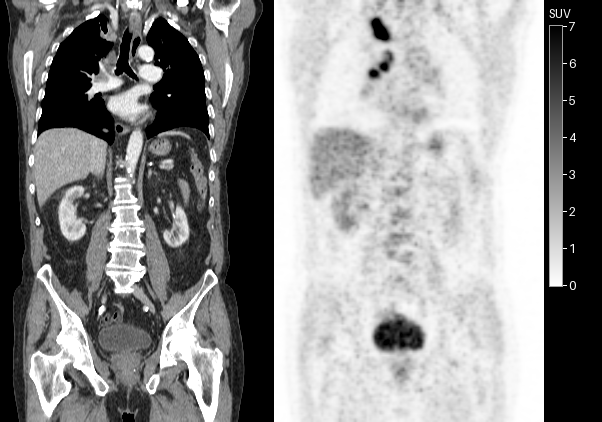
[18F]FDG PET/CT, coronal reformat; left: CT; right: PET, darker meaning more uptake.
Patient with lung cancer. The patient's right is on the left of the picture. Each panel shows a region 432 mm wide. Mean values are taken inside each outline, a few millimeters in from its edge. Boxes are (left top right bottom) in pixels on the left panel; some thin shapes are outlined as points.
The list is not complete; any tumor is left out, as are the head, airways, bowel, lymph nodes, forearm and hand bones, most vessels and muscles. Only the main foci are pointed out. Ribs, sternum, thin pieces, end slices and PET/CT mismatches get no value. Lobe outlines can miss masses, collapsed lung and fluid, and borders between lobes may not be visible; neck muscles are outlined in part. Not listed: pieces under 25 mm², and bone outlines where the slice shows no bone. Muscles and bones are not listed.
The plane lies in the middle of the trunk.
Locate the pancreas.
At (160 163 172 170).
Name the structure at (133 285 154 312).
Left iliac vein, SUVmean about 1.3.
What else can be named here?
Right lower lobe: (37 99 112 143); SUVmean about 0.5
Portal and splenic vein: (160 159 172 164)
Inferior vena cava: (90 139 105 173); SUVmean about 1.9
Right upper lobe: (47 15 112 85); SUVmean about 0.6
Aorta: (126 128 142 175) and (138 47 153 59); SUVmean about 1.7
Right iliac vein: (102 294 105 299)
Left atrium: (108 92 142 119); SUVmean about 1.8
Stomach: (149 139 170 155); SUVmean about 2.8
Left lower lobe: (146 103 208 138); SUVmean about 0.4
Left adrenal gland: (148 169 156 177)
Right kidney: (58 186 84 239); SUVmean about 2.3
Left kidney: (163 204 189 247); SUVmean about 1.4
Urinary bladder: (99 324 150 352); peak over SUV 7, where the scale ends
Left upper lobe: (146 19 204 106); SUVmean about 0.5
Spleen: outline 166,131 180,131 181,133 185,133 190,140 188,140 184,136 181,136 180,134 164,134 163,136 158,136 160,133 165,133
Right middle lobe: (42 84 89 104); SUVmean about 0.4
Liver: (34 128 95 205); SUVmean about 2.6
Pulmonary artery: (140 66 159 82) and (93 79 119 91); SUVmean about 1.8
Increased uptake in or close to the urinary bladder lies at (99 315 148 350); peak over SUV 7, where the scale ends.
A focus of increased uptake lies in the chest, right of the midline, next to the right upper lobe, at (96 17 116 40); peak over SUV 7, where the scale ends. A focus of increased uptake lies in the chest, right of the midline, next to the right upper lobe, at (94 51 118 78); peak over SUV 7, where the scale ends.